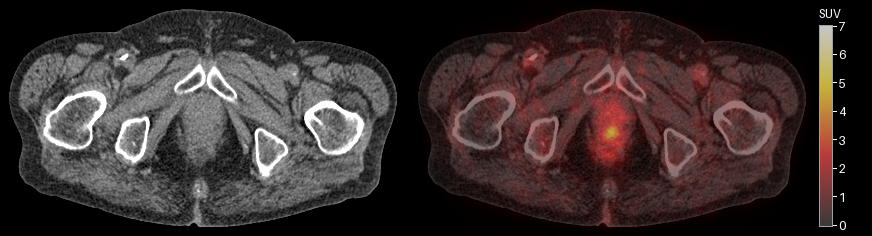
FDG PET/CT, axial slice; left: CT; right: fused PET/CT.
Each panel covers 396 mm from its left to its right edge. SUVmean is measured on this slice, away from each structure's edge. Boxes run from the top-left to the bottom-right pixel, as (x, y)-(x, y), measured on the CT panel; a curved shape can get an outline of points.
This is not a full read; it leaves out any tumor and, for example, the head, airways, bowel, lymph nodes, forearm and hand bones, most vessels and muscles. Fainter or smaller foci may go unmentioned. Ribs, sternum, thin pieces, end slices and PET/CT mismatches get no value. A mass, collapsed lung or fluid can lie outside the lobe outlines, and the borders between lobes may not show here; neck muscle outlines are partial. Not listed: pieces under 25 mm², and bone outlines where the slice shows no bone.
The slice passes through the pelvis.
On this slice:
- Right femoral artery: (118, 51)-(126, 59)
- Left gluteus maximus: (218, 163)-(356, 211); SUVmean 0.5
- Right gluteus maximus: (49, 155)-(174, 211); SUVmean 0.5
- Left iliopsoas: (301, 80)-(325, 102); SUVmean 0.8
- Right iliopsoas: (84, 61)-(109, 82); SUVmean 0.6
- Left ischium: (255, 128)-(286, 176); SUVmean 0.7
- Left pubic bone: (207, 64)-(237, 107); SUVmean 1.0
- Right ischium: (115, 117)-(148, 164); SUVmean 1.0
- Right pubic bone: (175, 64)-(205, 94); SUVmean 0.9
- Coccyx or lowest sacrum: (195, 186)-(202, 196)
- Left femur: (304, 100)-(364, 154); SUVmean 0.7
- Right femur: (43, 90)-(106, 149); SUVmean 0.5